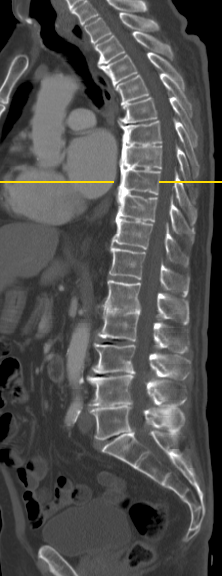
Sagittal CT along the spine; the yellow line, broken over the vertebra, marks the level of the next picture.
Level: T9.
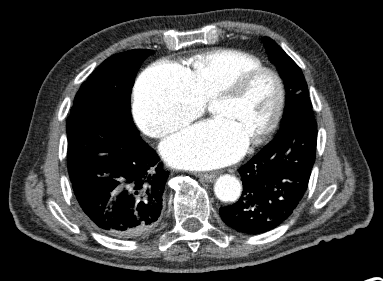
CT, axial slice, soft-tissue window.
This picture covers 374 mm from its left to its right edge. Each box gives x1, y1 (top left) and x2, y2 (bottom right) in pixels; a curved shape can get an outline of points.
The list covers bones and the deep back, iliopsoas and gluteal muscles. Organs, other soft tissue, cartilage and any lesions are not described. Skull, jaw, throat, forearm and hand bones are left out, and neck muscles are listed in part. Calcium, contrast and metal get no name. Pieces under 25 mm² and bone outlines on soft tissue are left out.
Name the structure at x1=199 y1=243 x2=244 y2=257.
Left deep back muscles.
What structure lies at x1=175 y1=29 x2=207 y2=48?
Sternum.
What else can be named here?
Left 8th rib: x1=308 y1=168 x2=317 y2=197
Right 6th rib: x1=59 y1=98 x2=69 y2=119
Right deep back muscles: x1=144 y1=243 x2=187 y2=259
Right 8th rib: x1=61 y1=177 x2=70 y2=204
Part of T8: x1=188 y1=242 x2=198 y2=251
Right scapula: x1=49 y1=202 x2=78 y2=232
Right 5th rib: x1=74 y1=63 x2=95 y2=82
Left 5th rib: x1=282 y1=43 x2=304 y2=67
Left 9th rib: x1=248 y1=226 x2=286 y2=244
Right 7th rib: x1=59 y1=135 x2=66 y2=159
Right 9th rib: x1=93 y1=234 x2=135 y2=248
Left 6th rib: x1=310 y1=88 x2=320 y2=110
Left scapula: x1=315 y1=185 x2=335 y2=207
Left 7th rib: x1=318 y1=129 x2=324 y2=154
T9 vertebra: x1=159 y1=177 x2=227 y2=250